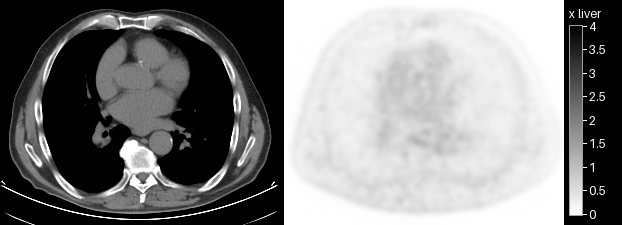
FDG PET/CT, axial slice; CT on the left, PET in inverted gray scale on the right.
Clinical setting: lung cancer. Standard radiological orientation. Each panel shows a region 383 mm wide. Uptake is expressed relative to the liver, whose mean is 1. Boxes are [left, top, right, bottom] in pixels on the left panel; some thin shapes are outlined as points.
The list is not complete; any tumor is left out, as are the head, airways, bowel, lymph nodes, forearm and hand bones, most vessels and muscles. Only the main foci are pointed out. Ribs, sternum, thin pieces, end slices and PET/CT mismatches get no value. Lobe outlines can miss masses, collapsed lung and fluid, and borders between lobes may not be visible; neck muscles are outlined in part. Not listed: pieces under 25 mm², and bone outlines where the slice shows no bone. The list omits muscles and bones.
Chest.
On this slice:
- Left lower lobe: [158, 122, 230, 184]; mean uptake 0.4 times the liver's
- Right lower lobe: [50, 125, 129, 192]; mean uptake 0.4 times the liver's
- Right middle lobe: [43, 30, 122, 146]; mean uptake 0.3 times the liver's
- Left upper lobe: [156, 30, 232, 133]; mean uptake 0.3 times the liver's
- Myocardium: [152, 58, 189, 95]; mean uptake 0.5 times the liver's
- Left atrium: [115, 90, 169, 127]; mean uptake 0.8 times the liver's
- Right atrium: [95, 51, 119, 98]; mean uptake 0.8 times the liver's
- Right ventricle: [115, 38, 168, 69]; mean uptake 0.7 times the liver's
- Aorta: [117, 67, 146, 89] and [149, 130, 172, 155]; mean uptake 0.8 times the liver's